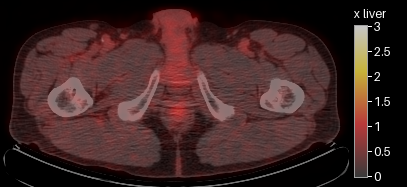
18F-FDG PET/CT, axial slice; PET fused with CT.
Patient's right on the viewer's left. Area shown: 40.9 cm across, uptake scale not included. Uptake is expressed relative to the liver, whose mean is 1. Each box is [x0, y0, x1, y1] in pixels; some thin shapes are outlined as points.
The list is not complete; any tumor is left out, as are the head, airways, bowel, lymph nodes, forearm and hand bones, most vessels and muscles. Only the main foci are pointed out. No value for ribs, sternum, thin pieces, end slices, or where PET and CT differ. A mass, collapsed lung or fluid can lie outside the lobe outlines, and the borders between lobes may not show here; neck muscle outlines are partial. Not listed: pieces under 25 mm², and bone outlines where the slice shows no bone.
Pelvic level.
Anatomy and uptake:
- Left gluteus maximus: [198, 120, 310, 163]; mean uptake 0.3 times the liver's
- Right gluteus maximus: [44, 119, 158, 164]; mean uptake 0.3 times the liver's
- Left iliopsoas: [259, 60, 275, 78]; mean uptake 0.2 times the liver's
- Right iliopsoas: [73, 56, 93, 80]; mean uptake 0.4 times the liver's
- Left inferior pubic (ischiopubic) ramus and ischium: outline 198,72 203,74 212,94 232,107 233,113 229,117 219,120 211,113 197,81; mean uptake 0.3 times the liver's
- Right inferior pubic (ischiopubic) ramus and ischium: outline 156,69 159,71 159,78 141,116 133,121 121,119 118,115 119,104 138,97 147,87; mean uptake 0.3 times the liver's
- Left femur: [260, 78, 304, 112]; mean uptake 0.3 times the liver's
- Right femur: [47, 77, 91, 116]; mean uptake 0.3 times the liver's